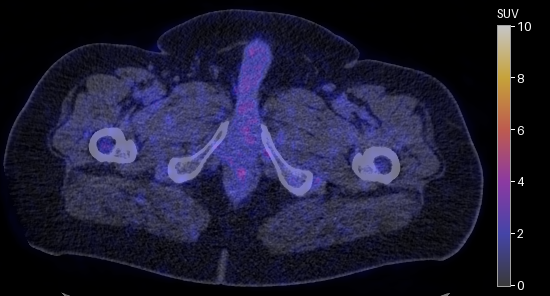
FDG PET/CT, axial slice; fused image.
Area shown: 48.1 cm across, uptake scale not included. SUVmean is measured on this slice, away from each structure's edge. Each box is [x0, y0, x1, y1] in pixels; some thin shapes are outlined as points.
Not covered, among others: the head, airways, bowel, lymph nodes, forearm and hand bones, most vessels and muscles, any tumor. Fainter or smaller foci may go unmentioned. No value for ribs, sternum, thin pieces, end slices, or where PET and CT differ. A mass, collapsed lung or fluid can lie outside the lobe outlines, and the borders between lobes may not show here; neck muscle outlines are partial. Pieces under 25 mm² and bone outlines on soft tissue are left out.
Pelvis.
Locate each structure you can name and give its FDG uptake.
Anatomy and uptake:
- Left gluteus maximus: [263, 195, 414, 251]; SUVmean 0.6
- Right gluteus maximus: [69, 177, 205, 239]; SUVmean 0.7
- Left inferior pubic (ischiopubic) ramus and ischium: outline 260,125 267,128 274,148 284,162 292,168 311,172 311,185 305,193 292,193 281,184 261,141; SUVmean 1.6
- Right inferior pubic (ischiopubic) ramus and ischium: outline 224,122 228,122 227,133 200,170 193,178 174,181 167,171 169,162 175,157 180,159 196,154 211,141; SUVmean 1.1
- Left femur: [353, 146, 399, 183]; SUVmean 1.2
- Right femur: [89, 127, 136, 163]; SUVmean 1.3